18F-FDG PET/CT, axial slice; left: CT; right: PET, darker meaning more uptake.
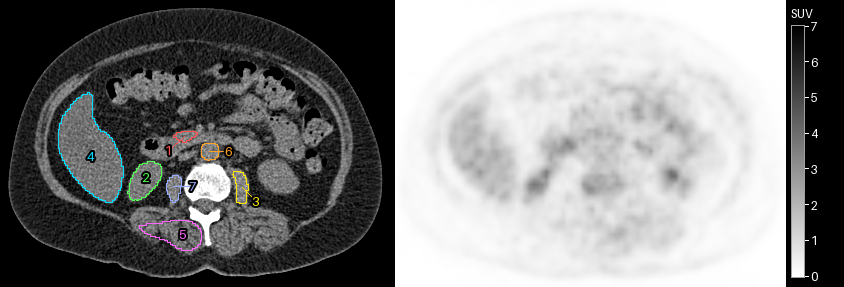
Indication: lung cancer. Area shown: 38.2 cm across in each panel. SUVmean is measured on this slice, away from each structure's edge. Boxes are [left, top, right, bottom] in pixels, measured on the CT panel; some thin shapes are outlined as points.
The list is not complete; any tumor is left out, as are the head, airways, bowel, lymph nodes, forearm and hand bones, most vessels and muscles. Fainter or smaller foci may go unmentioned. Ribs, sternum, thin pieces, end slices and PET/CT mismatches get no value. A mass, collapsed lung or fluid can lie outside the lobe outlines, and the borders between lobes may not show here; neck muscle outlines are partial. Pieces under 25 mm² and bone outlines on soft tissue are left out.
Abdomen.
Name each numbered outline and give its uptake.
1: pancreas
2: right kidney, SUVmean about 2.6
3: left psoas, SUVmean about 1.0
4: liver, SUVmean about 1.8
5: right deep back muscles, SUVmean about 0.8
6: aorta, SUVmean about 1.6
7: right psoas, SUVmean about 0.6
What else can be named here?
Left kidney: [258, 160, 298, 193]; SUVmean about 2.3
Inferior vena cava: [179, 152, 192, 159]
Left deep back muscles: [213, 217, 281, 253]; SUVmean about 1.2
Vertebra: [184, 164, 229, 200] and outline 190,209 194,209 202,215 217,212 218,219 210,222 208,226 208,237 211,244 206,244 206,232 198,220 190,217; SUVmean about 2.1